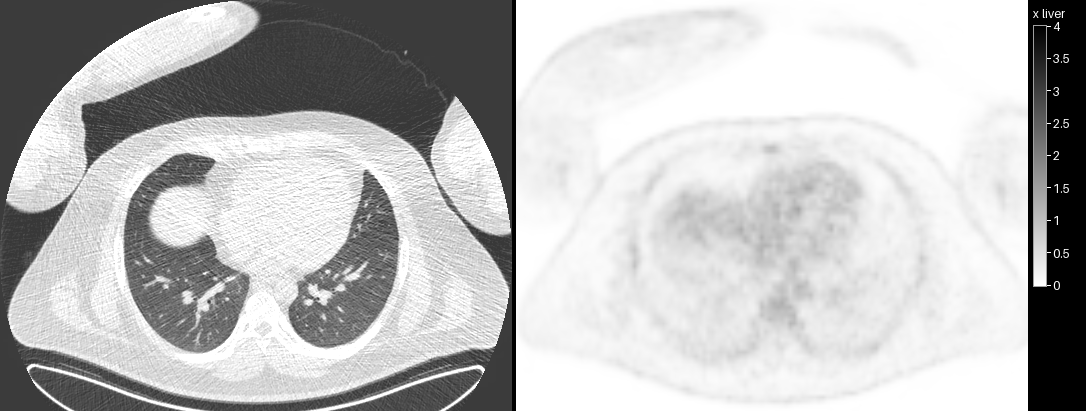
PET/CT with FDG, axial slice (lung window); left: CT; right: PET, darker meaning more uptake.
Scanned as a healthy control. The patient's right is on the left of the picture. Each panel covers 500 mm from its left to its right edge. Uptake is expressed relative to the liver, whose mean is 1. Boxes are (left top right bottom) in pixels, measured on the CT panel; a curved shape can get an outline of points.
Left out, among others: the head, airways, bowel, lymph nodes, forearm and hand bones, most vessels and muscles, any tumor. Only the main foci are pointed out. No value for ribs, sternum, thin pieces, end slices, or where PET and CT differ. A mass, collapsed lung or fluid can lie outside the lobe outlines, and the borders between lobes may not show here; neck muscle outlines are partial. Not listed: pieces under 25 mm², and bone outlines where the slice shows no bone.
Lower chest and upper abdomen.
On this slice:
- Liver: (159 196 195 233)
- Lower lobe of the left lung: (288 243 398 347); about 0.4 x liver
- Lower lobe of the right lung: (124 228 248 352); about 0.4 x liver
- Middle lobe of the right lung: (124 154 215 246) and (199 211 206 229); about 0.2 x liver
- Upper lobe of the left lung: (339 171 398 255); about 0.2 x liver
- Heart muscle: outline 321,167 333,167 347,178 353,210 347,236 334,254 317,265 301,267 294,262 295,258 316,254 334,237 343,197 340,183 331,176 311,180 303,189 293,216 276,232 273,240 268,228 297,181; about 0.6 x liver
- Left atrium: (255 244 293 268)
- Right atrium: (218 208 263 259); about 0.9 x liver
- Left ventricle: (274 177 342 259); about 0.7 x liver
- Right ventricle: (231 158 323 230); about 0.8 x liver
- Aorta: (275 282 297 302); about 0.9 x liver
- Left paraspinal muscles: (268 343 307 370); about 0.2 x liver
- Right paraspinal muscles: (223 341 260 371); about 0.3 x liver
- Left humerus: (480 142 491 160)
- Right humerus: (28 126 39 145)
- Sternum: (245 140 270 151)
- Vertebrae (parts of two levels): outline 258,292 267,294 277,304 277,325 290,338 294,351 289,351 276,336 266,337 272,330 267,320 261,319 254,324 253,330 259,336 241,337 249,327 246,304 and (257 340 268 351); about 1.0 x liver
- Right ribs: (126 171 145 196) and (114 235 123 288) and outline 242,317 245,326 228,356 200,362 180,356 207,354 216,349 229,338
- Left ribs: (372 171 394 194) and (398 240 408 288) and outline 282,316 300,340 324,351 345,348 364,337 375,324 379,325 376,333 350,356 320,357 298,352 281,326